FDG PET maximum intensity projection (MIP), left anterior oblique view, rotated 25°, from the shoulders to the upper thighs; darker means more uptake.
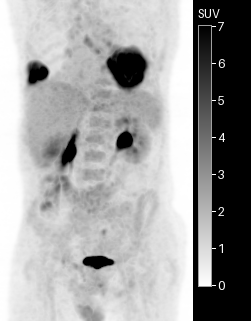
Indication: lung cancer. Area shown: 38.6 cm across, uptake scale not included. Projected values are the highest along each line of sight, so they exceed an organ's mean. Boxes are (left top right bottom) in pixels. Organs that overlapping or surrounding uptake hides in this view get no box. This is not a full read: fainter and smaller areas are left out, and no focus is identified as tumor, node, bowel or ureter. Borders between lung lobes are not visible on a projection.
[{"structure": "liver", "location": "(25 79 105 171)", "uptake": "around SUV 2.4 as projected"}, {"structure": "spleen", "location": "(110 88 163 134)", "uptake": "around SUV 2.3 as projected"}, {"structure": "left kidney", "location": "(108 107 153 168)", "uptake": "peak above the display maximum of SUV 7"}, {"structure": "right kidney", "location": "(49 119 84 180)", "uptake": "peak above the display maximum of SUV 7"}, {"structure": "bladder", "location": "(73 256 115 272)", "uptake": "peak above the display maximum of SUV 7"}]
There is a focus of increased uptake in the chest, right of the midline (peak above the display maximum of SUV 7), at (25 59 49 86). Increased uptake in the chest, left of the midline covers (100 43 150 92) (peak above the display maximum of SUV 7). A focus of increased uptake lies in the chest, near the midline, at (82 34 94 48); SUV up to 3.9 here.